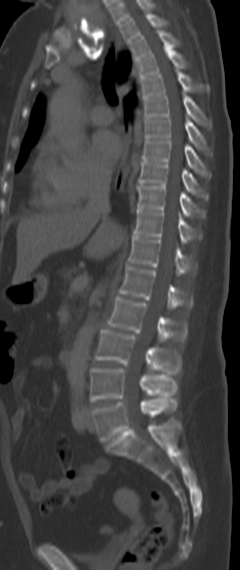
Sagittal CT following the curve of the spine, bone window.
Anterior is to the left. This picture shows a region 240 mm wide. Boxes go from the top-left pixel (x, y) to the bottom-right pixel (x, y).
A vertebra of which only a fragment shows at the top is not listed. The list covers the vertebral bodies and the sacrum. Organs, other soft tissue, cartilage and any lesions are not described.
Vertebral bodies, top to bottom:
- T1: (111, 5) to (127, 21)
- T2: (121, 21) to (138, 39)
- T3: (131, 40) to (147, 56)
- T4: (138, 57) to (158, 74)
- T5: (140, 78) to (164, 95)
- T6: (145, 96) to (169, 116)
- T7: (145, 120) to (170, 137)
- T8: (143, 141) to (170, 161)
- T9: (140, 165) to (167, 182)
- T10: (140, 186) to (165, 209)
- T11: (137, 213) to (162, 236)
- T12: (131, 239) to (159, 264)
- L1: (121, 267) to (155, 296)
- L2: (110, 300) to (144, 329)
- L3: (96, 330) to (134, 362)
- L4: (90, 369) to (123, 398)
- L5: (93, 404) to (128, 440)
- Sacrum and coccyx: (106, 417) to (201, 557)